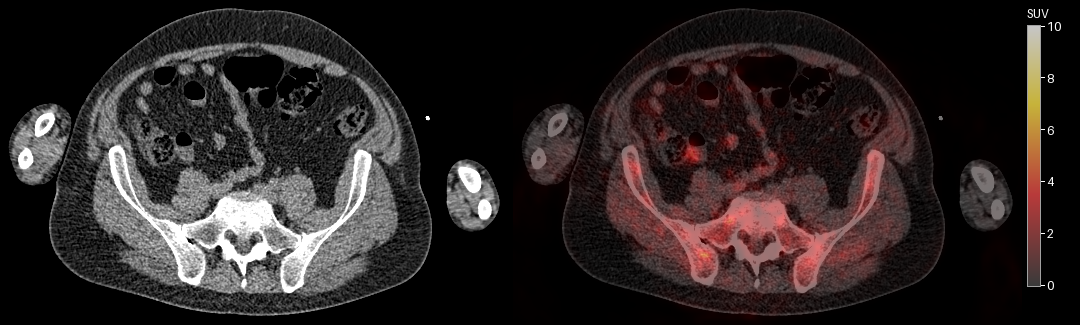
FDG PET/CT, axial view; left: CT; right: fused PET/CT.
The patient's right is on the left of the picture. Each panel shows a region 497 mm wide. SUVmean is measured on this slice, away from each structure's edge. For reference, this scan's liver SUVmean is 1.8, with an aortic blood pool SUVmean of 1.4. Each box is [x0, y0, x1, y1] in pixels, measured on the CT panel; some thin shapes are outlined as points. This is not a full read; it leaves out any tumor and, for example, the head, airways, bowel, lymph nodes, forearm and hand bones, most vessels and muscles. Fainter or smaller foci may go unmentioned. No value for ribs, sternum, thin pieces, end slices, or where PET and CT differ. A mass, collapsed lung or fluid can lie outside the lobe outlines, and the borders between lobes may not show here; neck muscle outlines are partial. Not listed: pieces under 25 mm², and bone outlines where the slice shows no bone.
Pelvis.
Outlined structures:
Left iliac artery: [270, 178, 280, 187]
Right iliac artery: [222, 178, 231, 186]
Left iliac vein: [253, 184, 278, 204]; mean SUV 1.1, below the liver
Right iliac vein: [210, 182, 226, 197]
Left paraspinal muscles: [249, 262, 275, 292]; mean SUV 0.6
Right paraspinal muscles: [206, 259, 237, 291]; mean SUV 0.8
Left gluteus maximus: [307, 259, 365, 291]; mean SUV 0.7
Right gluteus maximus: [118, 249, 172, 281]; mean SUV 0.4
Left gluteus medius: outline 376,173 383,176 391,193 394,207 391,231 383,240 345,260 313,271 313,261 322,247 363,212; mean SUV 1.0
Right gluteus medius: outline 98,179 108,182 121,203 163,239 172,253 169,263 138,251 96,220 92,195 93,185; mean SUV 1.2
Left iliopsoas muscle: [279, 158, 352, 229]; mean SUV 0.7
Right iliopsoas muscle: [130, 165, 208, 218]; mean SUV 0.9
Left iliac bone: outline 359,148 371,156 362,201 318,245 306,265 301,286 291,292 284,291 281,283 284,258 298,248 304,233 309,235 326,229 343,214 352,189 353,164; mean SUV 2.3
Right iliac bone: outline 115,145 123,148 138,201 155,218 180,225 181,234 203,255 205,271 197,284 179,278 175,255 164,236 119,192 109,158 110,148; mean SUV 2.3
Sacrum: [182, 196, 300, 274]; mean SUV 2.3